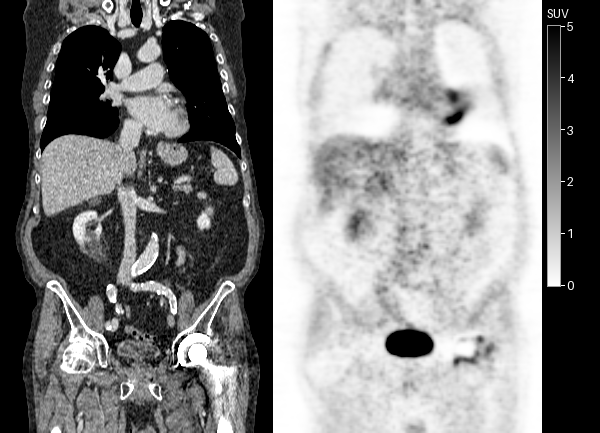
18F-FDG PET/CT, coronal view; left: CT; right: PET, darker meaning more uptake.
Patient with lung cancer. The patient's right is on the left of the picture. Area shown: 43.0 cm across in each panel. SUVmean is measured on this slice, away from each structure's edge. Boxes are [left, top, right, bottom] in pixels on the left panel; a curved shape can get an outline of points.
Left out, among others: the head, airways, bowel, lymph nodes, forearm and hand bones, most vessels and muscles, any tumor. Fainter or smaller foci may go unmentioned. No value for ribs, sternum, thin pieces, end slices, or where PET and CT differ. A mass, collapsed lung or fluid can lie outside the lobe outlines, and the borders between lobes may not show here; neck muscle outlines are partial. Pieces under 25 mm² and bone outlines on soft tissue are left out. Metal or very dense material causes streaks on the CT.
The plane lies in the middle of the trunk.
Urinary bladder, [117, 339, 159, 359], peak over SUV 5, where the scale ends. Left kidney: [196, 206, 212, 230]. Right kidney, [72, 210, 100, 254], SUVmean about 1.9. Liver, [41, 135, 125, 215] and [127, 154, 135, 171], SUVmean about 1.9. The left lower lobe is at [178, 92, 239, 156], SUVmean about 0.2. The right lower lobe is at [40, 82, 117, 149], SUVmean about 0.3. Right middle lobe [88, 88, 117, 117]: SUVmean about 0.3. The left upper lobe is at [162, 21, 222, 98], SUVmean about 0.3. Right upper lobe [54, 26, 120, 89]: SUVmean about 0.3. The pancreas is at [173, 184, 192, 192], SUVmean about 0.8. Spleen, [210, 146, 236, 185], SUVmean about 1.0. The stomach is at [157, 144, 187, 166], SUVmean about 1.6. Left thyroid lobe [141, 4, 151, 29]: SUVmean about 1.2. Right thyroid lobe [118, 0, 130, 27]: SUVmean about 1.2. Myocardium [164, 105, 189, 136]: SUVmean about 2.6. Left atrium, [127, 94, 172, 130], SUVmean about 1.6. The right atrium is at [123, 118, 141, 132], SUVmean about 1.0. The left ventricle is at [167, 109, 178, 130]. Aorta, [135, 232, 158, 269] and [137, 45, 159, 63], SUVmean about 1.7. Left iliac artery outline 146,281 161,283 173,292 175,296 175,312 172,312 169,300 163,293 158,293 155,290 145,290 144,288 136,288 135,290 131,288 132,283 140,285: SUVmean about 1.2. Left common iliac artery: [131, 270, 144, 276]. The right iliac artery is at [106, 285, 116, 301] and [105, 321, 110, 329] and [117, 306, 120, 312], SUVmean about 1.8. Right common iliac artery: [131, 270, 136, 273]. The left iliac vein is at [167, 313, 173, 325]. The left common iliac vein is at [122, 279, 130, 284]. The right iliac vein is at [111, 319, 117, 331]. Right common iliac vein at [117, 274, 125, 282]. The inferior vena cava is at [117, 127, 141, 273], SUVmean about 1.6. Portal and splenic vein at [174, 176, 189, 183]. Pulmonary artery, [110, 64, 161, 91], SUVmean about 1.7. Left gluteus medius [229, 298, 241, 338]: SUVmean about 1.1. The right gluteus medius is at [34, 306, 51, 357], SUVmean about 1.2. Left gluteus minimus, [215, 300, 229, 346], SUVmean about 0.8. Right gluteus minimus, [50, 294, 65, 353], SUVmean about 0.8. Left iliopsoas [178, 289, 217, 329]: SUVmean about 1.0. Right iliopsoas [70, 296, 102, 331] and [66, 379, 75, 396]: SUVmean about 1.0. Left hip bone outline 227,279 234,286 220,300 210,321 211,335 208,342 192,342 186,349 183,358 184,363 182,365 178,363 174,366 172,361 174,339 180,332 195,323 214,299 221,283: SUVmean about 0.9. Left pubic bone, [148, 382, 161, 400], SUVmean about 0.8. The right ilium and acetabulum are at outline 52,279 59,283 65,295 69,298 71,305 87,327 103,337 107,345 108,358 105,366 99,365 96,351 70,344 68,339 70,338 71,326 66,309 60,296 47,286 48,281, SUVmean about 0.7. Right pubic bone, [120, 381, 133, 398], SUVmean about 0.9. Left clavicle: [160, 0, 169, 5]. Right clavicle: [103, 0, 112, 12]. Left femur, [187, 343, 206, 365] and [217, 414, 232, 432], SUVmean about 1.3. Right femur, [60, 343, 94, 374] and [50, 424, 60, 432], SUVmean about 0.5. Right ribs at [87, 21, 98, 23] and [66, 28, 74, 33] and [54, 43, 59, 53] and [47, 64, 53, 70] and [44, 81, 50, 89] and [43, 94, 49, 104] and [40, 116, 45, 128] and [35, 148, 39, 158] and [35, 174, 39, 183]. The left ribs are at [171, 15, 179, 20] and [196, 24, 204, 27] and [210, 34, 216, 40] and [217, 54, 222, 63] and [221, 69, 226, 80] and [223, 84, 227, 91] and [228, 105, 234, 115] and [235, 133, 241, 143] and [242, 163, 245, 170] and [243, 195, 248, 205].
On PET there is increased uptake at [112, 330, 159, 355], in or next to the urinary bladder (peak over SUV 5, where the scale ends).